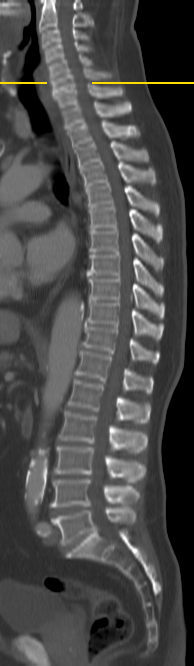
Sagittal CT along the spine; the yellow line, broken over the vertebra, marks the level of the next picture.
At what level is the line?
The line runs through the body of C6.
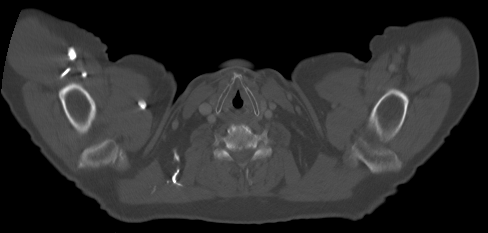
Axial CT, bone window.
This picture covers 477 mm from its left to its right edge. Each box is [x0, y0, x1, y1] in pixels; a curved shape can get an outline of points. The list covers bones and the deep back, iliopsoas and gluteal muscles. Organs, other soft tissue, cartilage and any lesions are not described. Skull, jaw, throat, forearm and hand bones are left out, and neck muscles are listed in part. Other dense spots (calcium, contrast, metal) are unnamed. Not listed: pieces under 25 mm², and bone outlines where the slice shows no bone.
[{"structure": "C6 vertebra", "location": "[214, 124, 271, 149] and [252, 150, 271, 160] and [215, 156, 230, 158]"}, {"structure": "part of C7", "location": "[214, 149, 230, 157] and [255, 147, 271, 152]"}, {"structure": "left clavicle", "location": "[349, 146, 360, 162]"}, {"structure": "right clavicle", "location": "[117, 150, 124, 164]"}, {"structure": "left humerus", "location": "[368, 88, 408, 144]"}, {"structure": "right humerus", "location": "[58, 81, 96, 134]"}, {"structure": "left scapula", "location": "[355, 136, 400, 173]"}, {"structure": "right scapula", "location": "[78, 140, 117, 167]"}, {"structure": "left deep back muscles (part)", "location": "[252, 163, 277, 189]"}, {"structure": "right deep back muscles (part)", "location": "[204, 166, 233, 189]"}]